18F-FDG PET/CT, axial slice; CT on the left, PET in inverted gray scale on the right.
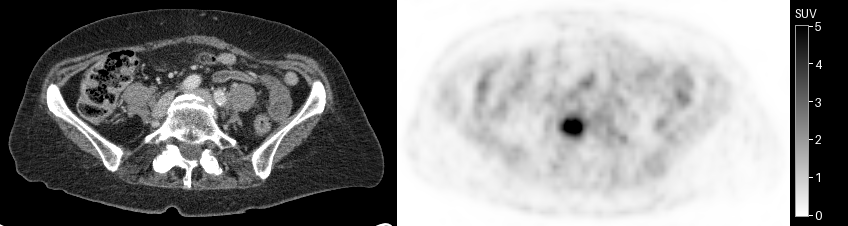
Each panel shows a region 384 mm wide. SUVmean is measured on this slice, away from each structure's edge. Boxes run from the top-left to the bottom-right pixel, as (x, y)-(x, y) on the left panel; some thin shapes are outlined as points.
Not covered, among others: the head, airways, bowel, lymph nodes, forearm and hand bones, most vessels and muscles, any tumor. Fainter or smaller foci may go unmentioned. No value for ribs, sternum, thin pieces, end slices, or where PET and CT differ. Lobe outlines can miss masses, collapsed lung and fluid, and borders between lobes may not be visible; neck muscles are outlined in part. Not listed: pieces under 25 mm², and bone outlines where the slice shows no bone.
Level of the iliac crests.
| Structure | Location | Uptake |
|---|---|---|
| left iliac artery | (213, 88)-(226, 106) | - |
| right common iliac artery | (181, 74)-(200, 89) | - |
| left common iliac vein | (193, 88)-(212, 106) | - |
| right iliac vein | (152, 91)-(174, 118) | - |
| left deep back muscles | (195, 170)-(249, 190) | SUVmean 0.9 |
| right deep back muscles | (124, 161)-(180, 187) | SUVmean 0.8 |
| left gluteus medius | (276, 117)-(315, 160) | SUVmean 0.7 |
| right gluteus medius | outline (59, 122) (74, 128) (85, 137) (97, 151) (97, 155) (89, 155) (73, 144) (59, 129) | SUVmean 0.9 |
| left psoas | (227, 85)-(254, 113) | SUVmean 0.9 |
| right psoas | (124, 84)-(155, 116) | SUVmean 1.1 |
| left ilium | outline (315, 81) (319, 81) (325, 90) (322, 112) (309, 116) (283, 137) (275, 148) (268, 175) (259, 177) (253, 169) (253, 153) (300, 113) | SUVmean 1.1 |
| right ilium | outline (50, 84) (57, 85) (66, 107) (78, 119) (122, 150) (117, 169) (107, 169) (92, 142) (77, 127) (49, 109) (47, 88) | SUVmean 1.1 |
| vertebrae (parts of two levels) | (179, 94)-(198, 98) and (146, 97)-(234, 147) and outline (170, 145) (177, 147) (178, 153) (187, 161) (195, 161) (189, 176) (189, 186) (184, 184) (183, 180) (186, 175) (185, 167) (175, 164) (165, 172) (159, 170) (172, 155) and (201, 154)-(214, 172) | SUVmean 1.7 outside the focus |
A focus of increased uptake lies in the spine, at (166, 118)-(185, 134); peak above SUV 5, the top of the scale.